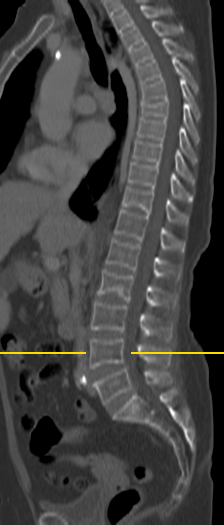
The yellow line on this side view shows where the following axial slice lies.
The line runs through the body of L4.
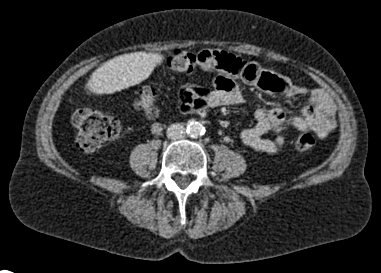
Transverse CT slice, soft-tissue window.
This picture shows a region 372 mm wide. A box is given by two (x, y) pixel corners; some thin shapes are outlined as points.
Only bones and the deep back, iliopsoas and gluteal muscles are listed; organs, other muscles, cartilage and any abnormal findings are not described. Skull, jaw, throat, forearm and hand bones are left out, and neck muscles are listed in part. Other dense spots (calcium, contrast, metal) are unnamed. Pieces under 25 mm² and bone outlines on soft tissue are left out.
Structures:
- L4: outline (180, 140) (197, 143) (202, 148) (205, 175) (211, 183) (200, 184) (196, 192) (188, 194) (183, 206) (183, 222) (180, 203) (174, 192) (163, 182) (143, 185) (160, 175) (164, 151) (170, 143)
- Left paraspinal muscles: (189, 193)-(243, 236)
- Right paraspinal muscles: (120, 191)-(177, 235)
- Left psoas muscle: (214, 146)-(243, 178)
- Right psoas muscle: (130, 140)-(159, 175)